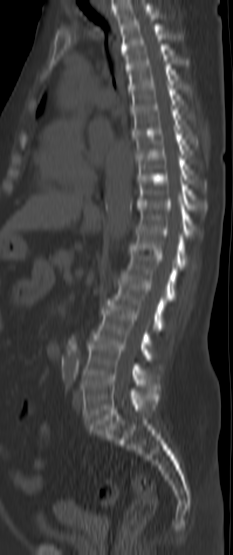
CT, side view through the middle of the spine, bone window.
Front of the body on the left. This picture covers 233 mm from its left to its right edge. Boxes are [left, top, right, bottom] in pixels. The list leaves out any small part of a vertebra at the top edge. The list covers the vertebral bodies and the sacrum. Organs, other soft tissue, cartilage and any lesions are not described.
T2: [116, 10, 135, 24]. The T3 vertebra is at [122, 30, 142, 44]. The T4 vertebra is at [125, 45, 148, 64]. T5: [129, 68, 152, 89]. T6: [132, 90, 156, 109]. The T7 vertebra is at [133, 110, 159, 129]. T8 at [137, 135, 163, 154]. T9: [138, 160, 166, 179]. T10: [142, 180, 169, 204]. T11: [139, 210, 167, 229]. The T12 vertebra is at [136, 230, 163, 254]. The L1 vertebra is at [124, 255, 157, 284]. The L2 vertebra is at [111, 285, 147, 314]. L3: [97, 314, 131, 344]. L4: [85, 345, 121, 376]. L5 at [83, 380, 114, 409]. Sacrum and coccyx at [90, 410, 188, 529].